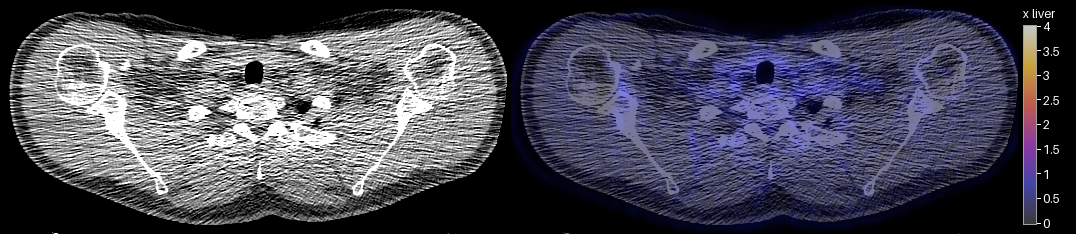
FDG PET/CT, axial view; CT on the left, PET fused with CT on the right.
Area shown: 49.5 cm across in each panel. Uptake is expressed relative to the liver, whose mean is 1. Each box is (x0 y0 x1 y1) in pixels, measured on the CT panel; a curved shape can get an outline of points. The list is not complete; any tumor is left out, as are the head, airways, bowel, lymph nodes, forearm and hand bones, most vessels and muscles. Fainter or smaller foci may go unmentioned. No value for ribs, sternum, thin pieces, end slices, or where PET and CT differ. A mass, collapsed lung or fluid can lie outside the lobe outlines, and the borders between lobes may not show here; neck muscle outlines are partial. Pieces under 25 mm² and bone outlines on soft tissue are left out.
Lower neck and top of the chest.
On this slice:
- Left thyroid lobe: (257 52 279 68); mean uptake 0.7 times the liver's
- Right thyroid lobe: (233 52 256 66)
- Left deep back muscles: (266 143 302 182); mean uptake 0.3 times the liver's
- Right deep back muscles: (218 139 254 182); mean uptake 0.4 times the liver's
- Left clavicle: (300 40 330 57); mean uptake 0.2 times the liver's
- Right clavicle: (177 41 206 59); mean uptake 0.2 times the liver's
- Left humerus: (403 43 456 101); mean uptake 0.2 times the liver's
- Right humerus: (55 44 110 105); mean uptake 0.2 times the liver's
- Left scapula: outline 407,87 430,101 432,106 415,115 389,147 396,133 394,107 and (353 150 386 194); mean uptake 0.4 times the liver's
- Right scapula: outline 107,87 126,91 129,101 127,134 142,158 159,173 165,192 157,192 154,181 133,154 104,127 103,116 86,111 and (119 61 129 71); mean uptake 0.4 times the liver's
- Vertebrae (parts of two levels): (236 96 277 120) and (269 123 298 146) and (235 124 246 126) and (233 127 255 142) and (263 130 275 138) and (218 132 235 146) and (256 169 260 179); mean uptake 0.5 times the liver's
- Right ribs: (220 99 236 110) and (187 106 210 118) and (206 134 219 145)
- Left ribs: (312 96 329 109) and (285 121 334 145)